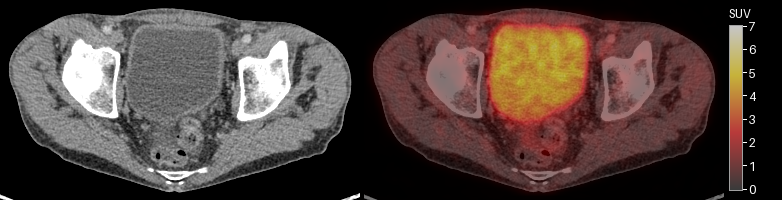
18F-FDG PET/CT, axial slice; left: CT; right: fused PET/CT.
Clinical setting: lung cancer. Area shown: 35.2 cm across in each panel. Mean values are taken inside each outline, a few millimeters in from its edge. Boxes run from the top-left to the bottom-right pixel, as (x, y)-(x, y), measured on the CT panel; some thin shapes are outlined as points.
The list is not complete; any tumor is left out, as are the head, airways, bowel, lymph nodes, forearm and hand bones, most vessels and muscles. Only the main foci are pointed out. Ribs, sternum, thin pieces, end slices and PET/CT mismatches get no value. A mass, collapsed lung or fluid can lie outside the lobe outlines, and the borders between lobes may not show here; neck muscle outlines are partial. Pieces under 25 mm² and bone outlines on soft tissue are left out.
Pelvic level.
On this slice:
- Urinary bladder: (128, 27)-(223, 109); peak SUV 5.3 in this picture
- Left external iliac or femoral artery: (242, 33)-(251, 42)
- Right external iliac or femoral artery: (102, 26)-(111, 32)
- Left external iliac vein: (232, 40)-(244, 55)
- Right external iliac or femoral vein: (110, 30)-(123, 42)
- Left gluteus maximus: (215, 120)-(328, 172); SUVmean about 0.7
- Right gluteus maximus: outline (28, 107) (45, 115) (72, 118) (86, 124) (121, 144) (149, 174) (142, 176) (118, 163) (58, 142) (36, 122); SUVmean about 0.7
- Left gluteus medius: (295, 53)-(343, 120); SUVmean about 0.9
- Right gluteus medius: (13, 50)-(61, 115); SUVmean about 0.8
- Left gluteus minimus: outline (309, 47) (315, 52) (315, 60) (308, 89) (294, 105) (279, 109) (295, 82) (302, 53); SUVmean about 0.7
- Right gluteus minimus: outline (45, 44) (54, 52) (61, 82) (74, 96) (78, 106) (65, 102) (45, 77) (41, 68) (41, 52); SUVmean about 0.8
- Left iliopsoas: (247, 26)-(301, 55); SUVmean about 0.8
- Right iliopsoas: (56, 18)-(109, 46); SUVmean about 0.8
- Left ilium and acetabulum: (238, 41)-(289, 120); SUVmean about 0.8
- Right ilium and acetabulum: (64, 40)-(120, 117); SUVmean about 0.7
- Sacrum: (158, 167)-(206, 179)